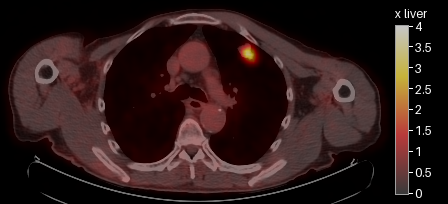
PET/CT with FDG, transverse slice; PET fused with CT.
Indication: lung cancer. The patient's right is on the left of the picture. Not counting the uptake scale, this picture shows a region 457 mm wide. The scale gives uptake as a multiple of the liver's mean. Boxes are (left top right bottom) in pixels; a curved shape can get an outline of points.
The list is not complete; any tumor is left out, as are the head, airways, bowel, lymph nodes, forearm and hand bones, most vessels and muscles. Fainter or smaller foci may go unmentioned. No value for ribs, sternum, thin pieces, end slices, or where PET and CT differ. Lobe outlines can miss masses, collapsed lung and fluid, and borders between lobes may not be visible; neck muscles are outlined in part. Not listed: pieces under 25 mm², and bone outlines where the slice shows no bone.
Thoracic level.
Outlined structures:
- Left lower lobe: (210 114 276 164); mean uptake 0.2 times the liver's
- Right lower lobe: (123 101 183 162); mean uptake 0.3 times the liver's
- Left upper lobe: (203 27 286 127); mean uptake 0.2 times the liver's
- Right upper lobe: (104 26 194 149); mean uptake 0.2 times the liver's
- Aorta: (178 42 209 71) and (200 104 225 132); mean uptake 0.7 times the liver's
- Pulmonary artery: (208 77 228 104)
- Left deep back muscles: (196 164 218 182); mean uptake 0.4 times the liver's
- Right deep back muscles: (166 163 188 180); mean uptake 0.4 times the liver's
- Left humerus: (333 79 354 101); mean uptake 0.1 times the liver's
- Right humerus: (35 59 57 83); mean uptake 0.2 times the liver's
- Left scapula: outline 283,158 285,163 267,178 262,187 249,187 249,181 253,177
- Right scapula: outline 95,146 127,175 126,184 117,173 111,170 95,154 93,150
- Sternum: (172 13 218 24)
- Vertebrae (parts of two levels): (177 120 204 145) and outline 199,150 206,159 210,160 215,165 216,167 214,170 204,163 201,158 190,161 180,156 181,152 184,151 191,160 and (167 161 179 169) and (190 164 193 177); mean uptake 0.5 times the liver's
- Right ribs: (127 28 144 42) and (104 60 111 73) and (99 99 104 111) and (101 123 108 133) and (109 141 118 154) and outline 176,143 180,146 179,151 162,169 142,170 130,166 134,163 150,164 159,161 175,148
- Left ribs: (241 30 256 44) and (274 57 282 68) and (287 88 292 100) and (281 116 289 128) and (270 140 280 151) and outline 206,140 211,151 221,160 233,165 258,164 260,167 243,173 220,169 202,147
Focal uptake in the left lung field, in or next to the left upper lobe, at (241 46 256 62): peak uptake 3.3 times the liver's mean.